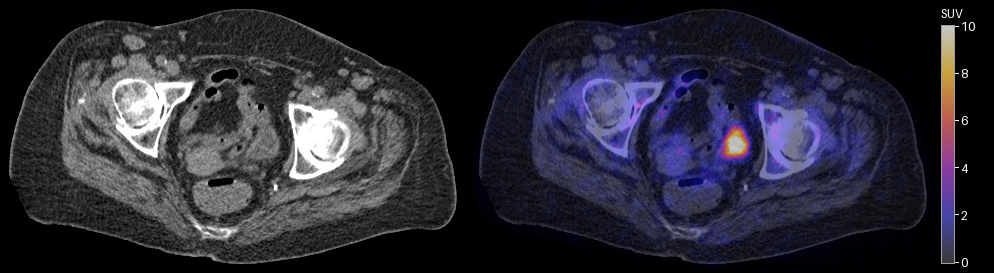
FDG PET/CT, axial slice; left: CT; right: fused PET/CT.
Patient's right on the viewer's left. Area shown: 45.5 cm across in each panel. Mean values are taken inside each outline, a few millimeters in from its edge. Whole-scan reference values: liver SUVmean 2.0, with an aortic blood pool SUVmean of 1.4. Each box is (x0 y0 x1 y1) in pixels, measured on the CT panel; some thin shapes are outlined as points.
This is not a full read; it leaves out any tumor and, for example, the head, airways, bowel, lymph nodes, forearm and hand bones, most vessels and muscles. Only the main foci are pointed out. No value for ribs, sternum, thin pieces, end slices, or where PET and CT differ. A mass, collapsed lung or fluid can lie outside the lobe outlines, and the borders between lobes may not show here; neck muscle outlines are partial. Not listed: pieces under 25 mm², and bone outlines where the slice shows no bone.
The slice passes through the pelvis.
The urinary bladder is at (254 126 278 155), peak over SUV 10, where the scale ends. The left external iliac or femoral artery is at (313 86 324 96). Right femoral artery at (156 55 166 65). Left external iliac or femoral vein at (297 88 312 102). Right femoral vein at (165 60 178 74). The left gluteus maximus is at outline 384,183 390,183 392,191 377,207 297,228 273,238 248,236 250,226 268,212 311,200 358,194, SUVmean about 0.5. The right gluteus maximus is at outline 70,137 93,154 158,189 180,211 186,225 184,230 174,233 73,175 62,154, SUVmean about 0.6. Left gluteus medius (348 169 380 190): SUVmean about 0.6. Right gluteus medius (74 86 92 139): SUVmean about 1.0. Left gluteus minimus at (336 154 363 178). Right gluteus minimus: outline 88,102 99,118 113,129 115,136 102,133 92,122 88,121 85,114 85,105. Left iliopsoas, (314 91 357 110), SUVmean about 1.0. Right iliopsoas, (128 54 155 76), SUVmean about 0.9. The left hip bone around the acetabulum is at (288 102 343 179), SUVmean about 1.9. The right hip bone around the acetabulum is at outline 171,82 193,82 193,85 186,98 177,102 170,111 159,132 156,156 151,156 131,144 119,126 120,123 141,123 149,119 156,108 151,86, SUVmean about 1.8. The coccyx or lowest sacrum is at (194 222 235 238). Left femur, (307 117 350 161), SUVmean about 1.1. The right femur is at (110 78 158 127) and (79 98 85 103), SUVmean about 1.1.